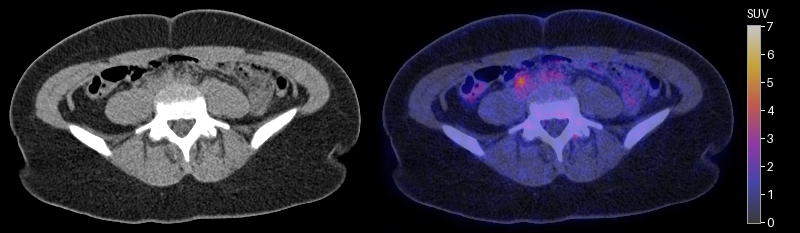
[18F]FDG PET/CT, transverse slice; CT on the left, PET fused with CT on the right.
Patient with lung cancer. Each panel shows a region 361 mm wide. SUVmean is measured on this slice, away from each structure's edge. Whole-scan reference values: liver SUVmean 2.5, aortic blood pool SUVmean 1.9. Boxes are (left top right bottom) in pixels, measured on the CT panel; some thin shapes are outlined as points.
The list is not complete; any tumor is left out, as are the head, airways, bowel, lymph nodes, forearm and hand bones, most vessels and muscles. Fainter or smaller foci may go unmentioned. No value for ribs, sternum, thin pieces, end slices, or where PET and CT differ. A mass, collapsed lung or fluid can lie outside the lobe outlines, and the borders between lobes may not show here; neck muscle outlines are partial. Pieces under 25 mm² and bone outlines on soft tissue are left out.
Level of the iliac crests.
The left common iliac artery is at (183 74 193 82). The right common iliac artery is at (163 71 173 79). Left iliac vein: (168 78 188 82). Right iliac vein at (154 80 164 86). Left deep back muscles, (194 137 247 180), SUVmean 0.9. The right deep back muscles are at (116 140 181 183), SUVmean 0.9. Left psoas, (203 80 247 116), SUVmean 1.0. Right psoas, (106 87 152 123), SUVmean 1.2. Left ilium, outline 294,107 298,110 290,120 260,143 258,148 251,146 251,140 260,127, SUVmean 1.5. Right ilium outline 68,123 101,138 110,151 110,156 105,156 74,136 69,130: SUVmean 1.4. Vertebra outline 199,97 204,100 207,116 227,124 228,128 214,125 213,134 208,128 200,131 188,147 187,159 167,134 159,131 151,134 150,130 137,133 139,127 150,123 159,114 157,104: SUVmean 1.8.